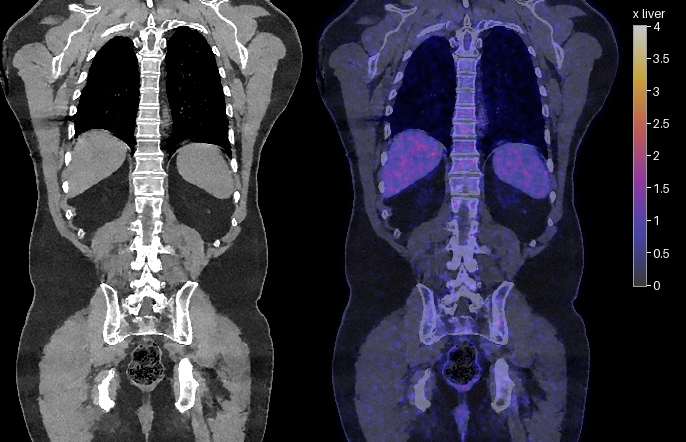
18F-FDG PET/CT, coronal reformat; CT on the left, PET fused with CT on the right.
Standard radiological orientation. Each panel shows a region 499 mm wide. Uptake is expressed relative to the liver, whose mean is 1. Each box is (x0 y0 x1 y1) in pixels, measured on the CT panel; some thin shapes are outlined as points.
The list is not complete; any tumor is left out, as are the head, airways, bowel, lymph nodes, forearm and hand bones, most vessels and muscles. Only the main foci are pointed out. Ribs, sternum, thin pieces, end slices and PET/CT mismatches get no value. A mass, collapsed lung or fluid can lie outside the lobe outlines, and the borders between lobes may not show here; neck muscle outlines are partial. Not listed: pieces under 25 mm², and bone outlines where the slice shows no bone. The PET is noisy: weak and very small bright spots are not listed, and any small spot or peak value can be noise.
The plane lies in the back part of the trunk.
| Structure | Location | Uptake |
|---|---|---|
| liver | (67 129 126 196) | here 1.0 times the whole liver's mean |
| left lower lobe | (166 44 231 155) | mean uptake 0.3 times the liver's |
| right lower lobe | (74 54 139 150) | mean uptake 0.3 times the liver's |
| left upper lobe | (168 25 221 84) | mean uptake 0.3 times the liver's |
| right upper lobe | (87 35 132 80) | mean uptake 0.3 times the liver's |
| spleen | (177 142 233 198) | mean uptake 0.9 times the liver's |
| aorta | (161 99 171 133) | - |
| left deep back muscles | (158 257 185 282) and (154 0 174 24) | mean uptake 0.3 times the liver's |
| right deep back muscles | (108 253 135 294) and (127 4 147 30) | mean uptake 0.4 times the liver's |
| left gluteus maximus | (210 318 248 441) | mean uptake 0.2 times the liver's |
| right gluteus maximus | (41 311 90 441) | mean uptake 0.2 times the liver's |
| left gluteus medius | (190 290 221 357) | mean uptake 0.2 times the liver's |
| right gluteus medius | (88 288 106 347) | mean uptake 0.2 times the liver's |
| left psoas | (165 207 173 222) | - |
| right psoas | (122 207 131 221) | - |
| left ilium | (175 280 197 345) | mean uptake 0.7 times the liver's |
| left hip bone | (175 357 197 412) | mean uptake 0.5 times the liver's |
| right ilium | (100 282 118 344) | mean uptake 0.6 times the liver's |
| right ischium | (96 368 114 410) | mean uptake 0.2 times the liver's |
| sacrum | (116 296 176 340) | mean uptake 0.5 times the liver's |
| left scapula | outline 200,0 225,0 220,2 218,8 222,15 228,17 235,24 237,39 246,47 247,56 244,64 236,43 235,27 228,20 222,18 212,5 | mean uptake 0.4 times the liver's |
| right scapula | outline 70,4 76,4 84,9 94,9 97,6 99,8 87,17 79,30 75,30 70,35 69,41 62,51 59,71 54,76 52,73 52,57 61,53 69,32 79,27 84,19 84,14 81,11 70,8 | mean uptake 0.5 times the liver's |
| vertebrae (parts of 17 levels) | (147 0 151 6) and (147 12 154 23) and (130 19 170 34) and (140 34 162 55) and (140 57 160 71) and (140 74 158 88) and (140 91 157 104) and (138 106 158 119) and (135 121 159 135) and (135 139 162 154) and (133 156 165 173) and (133 176 163 194) and (135 196 162 216) and (133 219 140 232) and (154 220 160 230) and (129 235 173 270) and (156 258 162 270) and (131 261 134 267) and (133 263 159 289) and (130 281 132 285) and (161 281 165 286) and (130 285 160 300) | mean uptake 0.8 times the liver's |
| right ribs | (104 24 125 35) and (133 39 139 46) and (87 50 95 60) and (136 51 140 60) and (79 71 86 81) and (73 89 79 99) and (69 105 76 115) and (68 124 74 138) and (65 152 70 164) and (63 181 67 191) and (66 210 71 218) and (77 228 83 236) | - |
| left ribs | (169 20 205 31) and (160 39 165 46) and (212 46 218 55) and (218 66 224 76) and (223 85 229 95) and (225 104 231 116) and (228 129 232 143) and (232 159 236 171) and (235 191 238 201) and (232 217 235 225) and (213 240 218 246) | - |